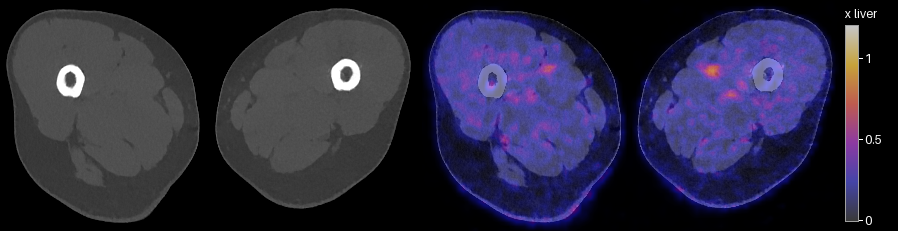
[18F]FDG PET/CT, axial view (bone window); left: CT; right: fused PET/CT.
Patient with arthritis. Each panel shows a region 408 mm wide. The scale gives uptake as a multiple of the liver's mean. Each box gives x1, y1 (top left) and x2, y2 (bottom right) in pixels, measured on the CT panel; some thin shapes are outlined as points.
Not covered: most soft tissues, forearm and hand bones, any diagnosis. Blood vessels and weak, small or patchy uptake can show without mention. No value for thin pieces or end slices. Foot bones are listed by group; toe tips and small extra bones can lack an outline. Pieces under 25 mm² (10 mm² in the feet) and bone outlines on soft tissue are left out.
Thighs.
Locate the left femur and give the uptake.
At x1=330 y1=56 x2=362 y2=89; mean uptake 0.2 times the liver's.
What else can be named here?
Right femur: x1=55 y1=62 x2=85 y2=97; mean uptake 0.2 times the liver's